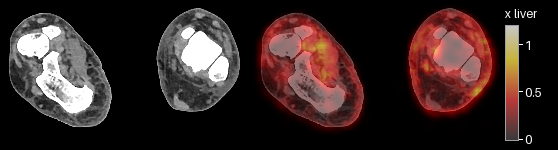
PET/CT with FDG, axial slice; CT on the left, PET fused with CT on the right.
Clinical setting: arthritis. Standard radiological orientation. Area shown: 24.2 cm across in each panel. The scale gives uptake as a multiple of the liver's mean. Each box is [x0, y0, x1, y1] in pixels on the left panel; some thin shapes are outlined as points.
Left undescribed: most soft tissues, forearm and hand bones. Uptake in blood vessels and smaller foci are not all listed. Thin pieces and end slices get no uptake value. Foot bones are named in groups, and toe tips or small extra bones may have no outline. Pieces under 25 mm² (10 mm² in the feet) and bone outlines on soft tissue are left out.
Ankle or foot level.
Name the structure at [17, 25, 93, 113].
Right tarsal bones, mean uptake 0.1 times the liver's.
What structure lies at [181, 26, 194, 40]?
Left tibia.
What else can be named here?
Left fibula: [207, 55, 228, 80]; mean uptake 0.2 times the liver's
Left tarsal bones: [181, 31, 222, 71]; mean uptake 0.2 times the liver's